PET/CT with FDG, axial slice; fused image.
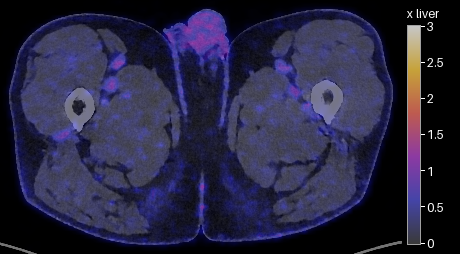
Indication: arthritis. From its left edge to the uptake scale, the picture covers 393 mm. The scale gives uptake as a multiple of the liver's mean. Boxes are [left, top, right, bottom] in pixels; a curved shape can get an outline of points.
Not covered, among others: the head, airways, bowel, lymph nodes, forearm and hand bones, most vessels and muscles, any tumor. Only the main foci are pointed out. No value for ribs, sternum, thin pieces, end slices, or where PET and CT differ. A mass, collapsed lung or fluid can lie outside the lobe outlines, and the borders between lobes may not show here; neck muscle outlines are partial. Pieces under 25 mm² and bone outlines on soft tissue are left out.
Upper thighs.
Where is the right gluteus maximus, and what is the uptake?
At [43, 153, 139, 229]; about 0.2 x liver.
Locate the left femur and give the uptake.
At [311, 78, 343, 123]; about 0.2 x liver.
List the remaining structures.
Left gluteus maximus: [281, 150, 351, 217]; about 0.2 x liver
Right femur: [64, 86, 94, 129]; about 0.1 x liver